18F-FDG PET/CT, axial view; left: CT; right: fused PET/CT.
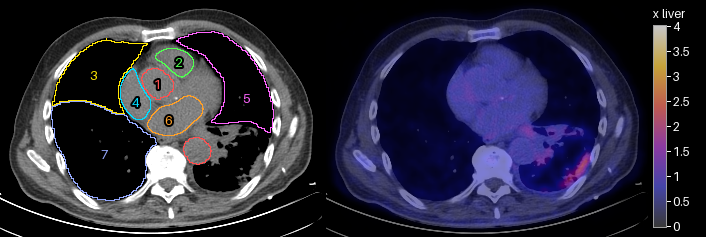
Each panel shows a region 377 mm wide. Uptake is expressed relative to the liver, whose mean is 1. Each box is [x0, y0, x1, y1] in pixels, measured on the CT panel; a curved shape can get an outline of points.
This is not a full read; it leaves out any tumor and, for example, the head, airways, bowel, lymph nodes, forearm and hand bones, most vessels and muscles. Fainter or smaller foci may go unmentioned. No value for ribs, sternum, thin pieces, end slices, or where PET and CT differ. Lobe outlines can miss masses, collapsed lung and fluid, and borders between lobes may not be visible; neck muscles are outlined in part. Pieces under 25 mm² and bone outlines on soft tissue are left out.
The slice passes through the chest.
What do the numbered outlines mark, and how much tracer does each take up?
1: aorta, about 0.8 x liver
2: right ventricle, about 0.7 x liver
3: middle lobe of the right lung, about 0.2 x liver
4: right atrium, about 0.8 x liver
5: upper lobe of the left lung, about 0.2 x liver
6: left atrium, about 0.8 x liver
7: lower lobe of the right lung, about 0.3 x liver
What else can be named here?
Heart muscle: [182, 70, 220, 107]
Left ventricle: [195, 94, 201, 99]
Left paraspinal muscles: [174, 197, 206, 214]; about 0.4 x liver
Right paraspinal muscles: [132, 198, 164, 216]; about 0.5 x liver
Left scapula: [289, 118, 296, 135]
Right scapula: [28, 151, 49, 170]
Sternum: [143, 28, 173, 41]
Vertebrae (parts of three levels): [155, 148, 182, 179] and [152, 186, 160, 192] and [153, 189, 183, 201] and [169, 209, 172, 217]
Right ribs: [54, 54, 74, 78] and [43, 102, 50, 119] and [46, 127, 53, 143] and [56, 153, 65, 174] and [126, 174, 153, 201] and [74, 190, 98, 208]
Left ribs: [247, 48, 266, 70] and [271, 91, 279, 107] and [272, 118, 279, 135] and [264, 145, 272, 165] and [232, 177, 258, 199] and [179, 178, 191, 190]
A focus of increased uptake lies in the chest, left of the midline, next to a left rib, at [235, 154, 263, 186]; up to 2.1 x liver.